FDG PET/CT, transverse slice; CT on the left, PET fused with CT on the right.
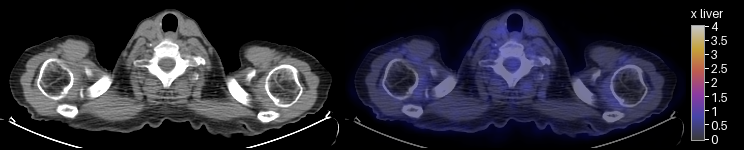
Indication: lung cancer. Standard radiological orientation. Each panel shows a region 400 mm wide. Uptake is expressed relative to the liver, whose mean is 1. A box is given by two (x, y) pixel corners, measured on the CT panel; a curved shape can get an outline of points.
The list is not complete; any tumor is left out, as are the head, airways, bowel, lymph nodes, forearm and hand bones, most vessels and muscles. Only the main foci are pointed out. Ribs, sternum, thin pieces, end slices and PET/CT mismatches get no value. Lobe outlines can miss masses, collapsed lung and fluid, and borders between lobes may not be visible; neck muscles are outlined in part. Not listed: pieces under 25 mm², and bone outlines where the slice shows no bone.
Lower neck and top of the chest.
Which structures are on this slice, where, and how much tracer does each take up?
The left thyroid lobe is at (178, 22)-(183, 31). Right thyroid lobe: (155, 23)-(160, 34). Left deep back muscles, (172, 78)-(190, 99), mean uptake 0.5 times the liver's. Right deep back muscles, (140, 75)-(159, 98), mean uptake 0.4 times the liver's. Left clavicle: (230, 81)-(252, 104). Right clavicle: (80, 78)-(108, 98). Left humerus, (265, 65)-(301, 106), mean uptake 0.2 times the liver's. Right humerus (38, 59)-(73, 99): mean uptake 0.2 times the liver's. The left scapula is at (259, 108)-(278, 121). Right scapula: (57, 102)-(76, 116). The vertebrae (parts of two levels) are at (154, 41)-(178, 56) and outline (176, 54) (181, 59) (193, 57) (199, 63) (196, 66) (187, 66) (167, 87) (146, 66) (136, 66) (133, 62) (143, 59) (149, 61) (157, 55) (160, 57) (156, 62) (157, 66) (168, 73) (176, 66) (173, 57). The left rib is at (199, 58)-(203, 63).